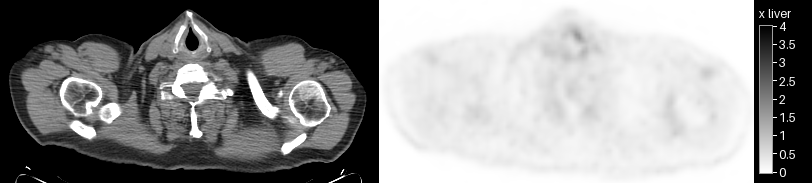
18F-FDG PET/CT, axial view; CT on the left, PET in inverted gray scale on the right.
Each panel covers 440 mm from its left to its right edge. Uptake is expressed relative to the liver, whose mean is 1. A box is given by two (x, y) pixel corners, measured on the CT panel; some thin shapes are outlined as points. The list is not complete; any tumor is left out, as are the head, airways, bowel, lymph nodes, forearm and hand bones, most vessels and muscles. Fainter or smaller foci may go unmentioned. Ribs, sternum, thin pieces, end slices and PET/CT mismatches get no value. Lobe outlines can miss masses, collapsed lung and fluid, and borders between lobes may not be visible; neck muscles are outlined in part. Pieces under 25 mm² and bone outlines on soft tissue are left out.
Level of the thoracic inlet.
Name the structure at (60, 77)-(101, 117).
Right humerus, mean uptake 0.3 times the liver's.
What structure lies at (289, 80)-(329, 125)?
Left humerus, mean uptake 0.3 times the liver's.
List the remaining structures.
Right deep back muscles: (162, 99)-(186, 130); mean uptake 0.5 times the liver's
Right scapula: (70, 119)-(93, 137)
Vertebrae (parts of three levels): (180, 64)-(200, 70) and outline (198, 69) (219, 80) (208, 78) (205, 81) (183, 82) (179, 85) (183, 97) (173, 93) (170, 86) (160, 88) (162, 83) (173, 82) (179, 71) and outline (210, 85) (223, 91) (225, 98) (203, 98) (194, 106) (195, 123) (201, 134) (195, 137) (190, 134) (192, 129) (190, 102) (197, 102) (203, 88) and (161, 92)-(171, 99); mean uptake 0.5 times the liver's
Left rib: (225, 90)-(232, 94)
Left deep back muscles: (200, 101)-(222, 135); mean uptake 0.6 times the liver's
Left scapula: (283, 134)-(305, 152) and (282, 112)-(296, 123)
Right clavicle: (99, 103)-(120, 121); mean uptake 0.5 times the liver's
Left clavicle: outline (251, 78) (256, 82) (265, 99) (280, 110) (281, 116) (272, 118) (261, 110) (252, 91)